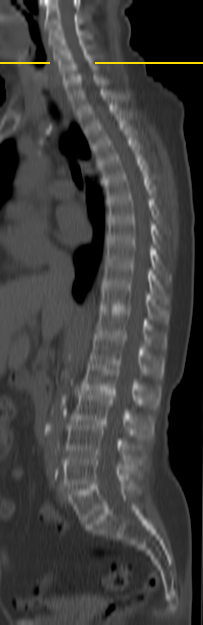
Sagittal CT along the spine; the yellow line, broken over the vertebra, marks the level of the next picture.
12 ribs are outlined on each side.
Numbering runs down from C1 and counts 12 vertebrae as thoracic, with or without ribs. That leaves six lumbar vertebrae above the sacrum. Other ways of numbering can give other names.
The line runs through the body of C5.
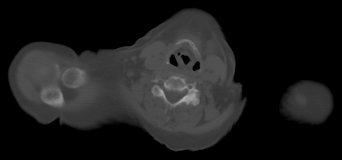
Transverse CT slice, bone window.
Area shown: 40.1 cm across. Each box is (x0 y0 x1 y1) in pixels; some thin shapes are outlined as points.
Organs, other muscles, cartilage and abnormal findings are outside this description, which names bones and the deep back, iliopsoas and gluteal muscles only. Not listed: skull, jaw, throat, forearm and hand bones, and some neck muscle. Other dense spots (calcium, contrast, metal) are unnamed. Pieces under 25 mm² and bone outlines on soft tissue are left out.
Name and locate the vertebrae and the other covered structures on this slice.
The C5 vertebra is at (152 76 197 91). The part of C6 is at outline 155,85 162,90 165,98 172,104 192,92 198,93 197,103 194,105 181,102 169,107 162,97 152,93 151,89. Right clavicle at (62 69 84 86). The right scapula is at (40 64 63 105). Left deep back muscles (part): (177 109 194 122). The right deep back muscles (part) are at (147 103 159 115).